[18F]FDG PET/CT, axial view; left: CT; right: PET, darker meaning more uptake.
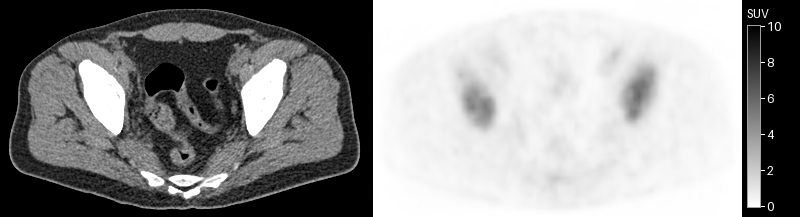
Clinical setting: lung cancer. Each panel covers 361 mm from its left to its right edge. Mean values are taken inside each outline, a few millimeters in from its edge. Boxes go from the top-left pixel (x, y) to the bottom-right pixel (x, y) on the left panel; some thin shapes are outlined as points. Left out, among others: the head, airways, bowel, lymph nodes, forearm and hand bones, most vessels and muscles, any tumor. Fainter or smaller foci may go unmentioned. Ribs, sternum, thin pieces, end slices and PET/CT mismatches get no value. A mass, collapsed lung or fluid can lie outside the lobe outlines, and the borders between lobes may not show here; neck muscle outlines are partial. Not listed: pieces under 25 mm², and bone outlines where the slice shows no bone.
Pelvic level.
Left external iliac or femoral artery at (241, 49) to (250, 60). Right external iliac or femoral artery: (115, 50) to (123, 58). Left external iliac or femoral vein: (230, 56) to (243, 74). The right external iliac or femoral vein is at (122, 56) to (134, 71). The left gluteus maximus is at outline (333, 133) (338, 133) (338, 145) (331, 154) (275, 169) (241, 185) (227, 183) (231, 176) (262, 153), SUVmean 0.5. Right gluteus maximus, outline (36, 129) (65, 143) (100, 150) (120, 159) (141, 176) (143, 185) (130, 185) (77, 166) (47, 162) (33, 151) (31, 139), SUVmean 0.6. The left gluteus medius is at (262, 67) to (337, 146), SUVmean 0.5. Right gluteus medius, (30, 73) to (77, 140), SUVmean 0.5. Left gluteus minimus (275, 62) to (304, 125): SUVmean 0.5. Right gluteus minimus outline (64, 67) (84, 105) (100, 123) (100, 129) (81, 122) (62, 98) (58, 75): SUVmean 0.6. Left iliopsoas (241, 41) to (295, 77): SUVmean 0.8. The right iliopsoas is at (70, 42) to (124, 80), SUVmean 0.8. The left ilium and acetabulum are at (242, 60) to (285, 134), SUVmean 3.7. Right ilium and acetabulum, (79, 60) to (124, 134), SUVmean 3.1. Sacrum (169, 174) to (225, 197) and (142, 172) to (162, 185): SUVmean 1.2.